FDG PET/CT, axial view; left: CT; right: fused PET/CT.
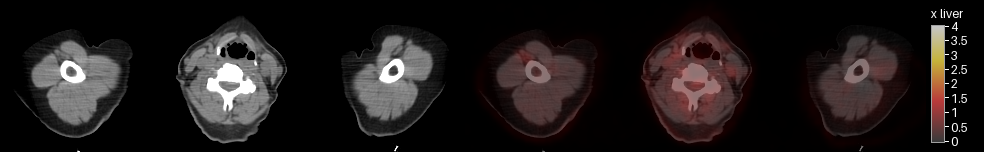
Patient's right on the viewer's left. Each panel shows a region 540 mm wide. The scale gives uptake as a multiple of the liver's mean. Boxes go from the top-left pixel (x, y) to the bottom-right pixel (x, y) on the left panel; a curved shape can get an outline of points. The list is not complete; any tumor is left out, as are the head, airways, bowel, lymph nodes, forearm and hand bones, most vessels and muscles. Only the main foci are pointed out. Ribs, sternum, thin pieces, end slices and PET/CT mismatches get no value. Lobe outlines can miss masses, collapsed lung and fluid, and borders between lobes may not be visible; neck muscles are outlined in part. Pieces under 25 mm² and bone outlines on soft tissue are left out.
The slice passes through the middle of the neck.
[{"structure": "left humerus", "location": "(380, 59) to (404, 82)", "uptake": "mean uptake 0.2 times the liver's"}, {"structure": "right humerus", "location": "(60, 61) to (84, 82)", "uptake": "mean uptake 0.3 times the liver's"}, {"structure": "cervical vertebrae (parts of two levels)", "location": "(222, 64) to (240, 74) and outline (220, 69) (224, 76) (231, 78) (241, 72) (241, 80) (249, 80) (254, 87) (253, 91) (236, 94) (231, 100) (230, 109) (227, 105) (223, 108) (224, 98) (218, 91) (209, 90) (207, 87) (208, 79) (216, 79)"}]